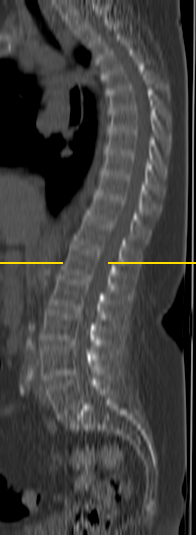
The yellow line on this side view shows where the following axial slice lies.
Level: L1.
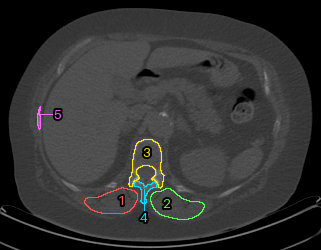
CT, axial slice, bone window.
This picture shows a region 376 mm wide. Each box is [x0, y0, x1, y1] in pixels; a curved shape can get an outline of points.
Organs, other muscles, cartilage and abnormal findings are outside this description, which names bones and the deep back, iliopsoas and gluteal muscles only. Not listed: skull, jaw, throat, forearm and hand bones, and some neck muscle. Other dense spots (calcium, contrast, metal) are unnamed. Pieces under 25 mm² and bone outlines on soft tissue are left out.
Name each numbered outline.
1: right deep back muscles
2: left deep back muscles
3: L1 vertebra
4: T12 vertebra
5: right 10th rib
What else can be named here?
Left 10th rib: [274, 119, 279, 132]
Left 11th rib: [220, 185, 240, 196]
Left 12th rib: [176, 186, 192, 192]
Right 9th rib: [58, 65, 61, 72]
Right 11th rib: [62, 180, 78, 190]
Right 12th rib: [106, 183, 115, 187]